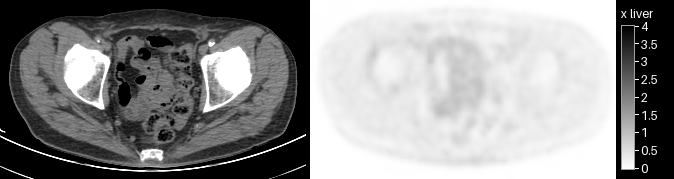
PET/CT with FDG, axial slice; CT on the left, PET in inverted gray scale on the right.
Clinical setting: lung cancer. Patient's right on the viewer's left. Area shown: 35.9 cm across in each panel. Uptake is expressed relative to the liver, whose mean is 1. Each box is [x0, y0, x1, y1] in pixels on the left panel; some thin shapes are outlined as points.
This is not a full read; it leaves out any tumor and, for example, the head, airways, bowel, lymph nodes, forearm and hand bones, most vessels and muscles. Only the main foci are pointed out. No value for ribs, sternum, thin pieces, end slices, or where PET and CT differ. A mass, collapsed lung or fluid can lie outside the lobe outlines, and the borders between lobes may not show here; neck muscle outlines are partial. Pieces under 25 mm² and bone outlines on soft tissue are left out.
The slice passes through the pelvis.
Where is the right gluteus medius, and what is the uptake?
At [21, 43, 57, 105]; mean uptake 0.3 times the liver's.
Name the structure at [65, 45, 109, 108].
Right ilium and acetabulum, mean uptake 0.3 times the liver's.
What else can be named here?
Right gluteus maximus: outline 29,94 116,139 129,149 130,155 125,156 92,145 55,129 32,107; mean uptake 0.3 times the liver's
Left iliopsoas: [214, 28, 255, 50]; mean uptake 0.3 times the liver's
Left gluteus maximus: outline 276,102 272,118 263,128 199,151 178,152 194,137 230,121 254,115; mean uptake 0.3 times the liver's
Right external iliac or femoral artery: [95, 36, 101, 42]
Coccyx or lowest sacrum: [140, 149, 162, 159]
Left gluteus medius: [245, 48, 284, 112]; mean uptake 0.3 times the liver's
Left external iliac or femoral vein: [199, 45, 207, 54]
Right iliopsoas: [58, 25, 98, 49]; mean uptake 0.4 times the liver's
Right external iliac or femoral vein: [101, 41, 110, 50]
Left ilium and acetabulum: [201, 47, 250, 111]; mean uptake 0.3 times the liver's
Right gluteus minimus: outline 48,44 51,47 53,65 72,96 63,93 42,67 42,58; mean uptake 0.4 times the liver's
Left gluteus minimus: outline 260,46 266,49 264,75 257,87 244,100 234,105 234,101 252,78; mean uptake 0.4 times the liver's
Left external iliac or femoral artery: [208, 39, 214, 46]